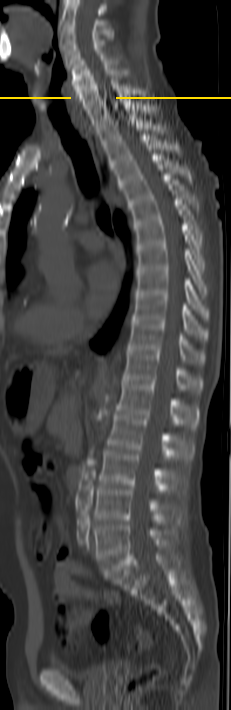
Sagittal CT along the spine; the yellow line, broken over the vertebra, marks the level of the next picture.
The line runs through the body of C7.
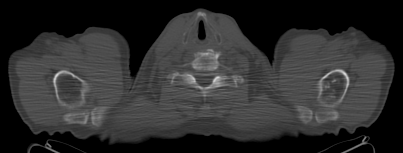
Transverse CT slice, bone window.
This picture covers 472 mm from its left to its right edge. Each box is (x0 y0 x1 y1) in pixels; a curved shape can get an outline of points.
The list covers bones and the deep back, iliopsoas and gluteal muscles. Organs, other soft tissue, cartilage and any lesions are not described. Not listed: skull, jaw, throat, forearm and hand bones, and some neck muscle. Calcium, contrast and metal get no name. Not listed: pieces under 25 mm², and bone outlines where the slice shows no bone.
C7 vertebra: (183 51 219 71) and (196 83 216 96). Part of T1: (171 72 196 87) and (213 75 236 86). Left 1st rib at (233 75 243 82). Right 1st rib at (167 72 180 78). Left clavicle: (301 109 311 120). Right clavicle: (91 109 102 124). Left humerus at (318 68 349 107). Right humerus: (52 69 87 110). The left scapula is at (315 105 337 121). Right scapula at (64 104 90 123). Left deep back muscles (part) at (211 90 229 113). Right deep back muscles (part): (176 87 197 111).